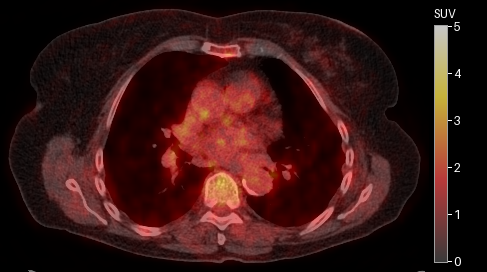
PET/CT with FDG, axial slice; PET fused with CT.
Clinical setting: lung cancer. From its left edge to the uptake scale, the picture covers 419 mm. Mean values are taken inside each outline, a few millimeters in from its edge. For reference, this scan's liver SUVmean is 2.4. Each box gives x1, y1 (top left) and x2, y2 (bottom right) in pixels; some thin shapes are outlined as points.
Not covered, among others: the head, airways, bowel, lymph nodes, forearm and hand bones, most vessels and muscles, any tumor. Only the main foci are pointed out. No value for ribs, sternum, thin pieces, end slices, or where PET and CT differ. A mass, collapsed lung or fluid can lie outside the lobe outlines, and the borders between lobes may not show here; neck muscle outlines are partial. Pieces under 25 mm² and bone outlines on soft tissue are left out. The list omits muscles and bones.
The slice passes through the chest.
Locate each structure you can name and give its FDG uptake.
Anatomy and uptake:
Left lower lobe: x1=248 y1=157 x2=341 y2=225; SUVmean 0.7, well below the liver
Right lower lobe: x1=106 y1=162 x2=211 y2=225; SUVmean 0.7, well below the liver
Right middle lobe: x1=123 y1=111 x2=182 y2=165; SUVmean 0.7, well below the liver
Left upper lobe: x1=265 y1=58 x2=344 y2=168; SUVmean 0.5, well below the liver
Right upper lobe: outline 166,52 213,55 224,62 194,82 184,111 155,110 140,114 122,138 124,154 131,167 106,179 103,154 120,100 132,78 152,58; SUVmean 0.5, well below the liver
Left atrium: x1=205 y1=128 x2=254 y2=161; SUVmean 1.8, below the liver
Aorta: x1=191 y1=86 x2=225 y2=117 and x1=243 y1=166 x2=271 y2=194; SUVmean 1.9, below the liver
Junction of the right ventricular outflow tract and the main pulmonary artery: x1=229 y1=75 x2=258 y2=110; SUVmean 2.0, below the liver